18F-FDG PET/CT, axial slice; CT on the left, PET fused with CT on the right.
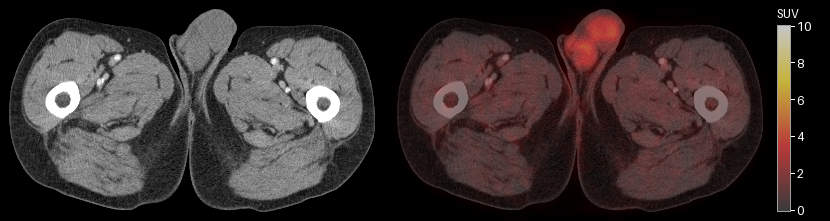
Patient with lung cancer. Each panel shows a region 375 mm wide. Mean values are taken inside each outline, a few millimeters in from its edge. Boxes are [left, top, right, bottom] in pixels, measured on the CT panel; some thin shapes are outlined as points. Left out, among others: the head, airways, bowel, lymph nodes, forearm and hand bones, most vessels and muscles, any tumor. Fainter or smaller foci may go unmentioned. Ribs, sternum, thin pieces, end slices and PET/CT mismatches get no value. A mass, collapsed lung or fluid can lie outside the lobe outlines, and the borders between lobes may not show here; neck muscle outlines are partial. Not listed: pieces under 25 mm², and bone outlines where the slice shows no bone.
Level of the upper thighs, below the pelvic bones.
Left gluteus maximus, [243, 133, 324, 191], mean SUV 0.8. The right gluteus maximus is at [54, 133, 136, 191], mean SUV 0.7. Left femur, [306, 86, 339, 122], mean SUV 0.8. The right femur is at [45, 81, 79, 117], mean SUV 0.9.
Focal uptake in the region below the hip bones, left of the midline, at [220, 28, 226, 35]: SUV up to 4.4 here.